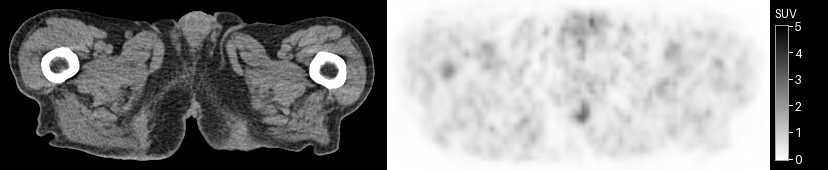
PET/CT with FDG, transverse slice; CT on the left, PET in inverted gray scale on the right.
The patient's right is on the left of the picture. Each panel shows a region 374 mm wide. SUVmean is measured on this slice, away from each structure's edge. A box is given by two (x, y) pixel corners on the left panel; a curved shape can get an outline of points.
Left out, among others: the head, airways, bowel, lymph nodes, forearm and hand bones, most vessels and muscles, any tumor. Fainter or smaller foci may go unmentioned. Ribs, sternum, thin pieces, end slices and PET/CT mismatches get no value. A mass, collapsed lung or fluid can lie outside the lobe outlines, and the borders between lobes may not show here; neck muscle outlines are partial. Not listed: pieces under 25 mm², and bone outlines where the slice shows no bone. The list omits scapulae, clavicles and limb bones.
Level of the upper thighs, below the pelvic bones.
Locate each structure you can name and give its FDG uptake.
[{"structure": "left gluteus maximus", "location": "(279, 98)-(323, 136)", "uptake": "SUVmean about 0.8"}, {"structure": "right gluteus maximus", "location": "(56, 97)-(126, 143)", "uptake": "SUVmean about 0.7"}]